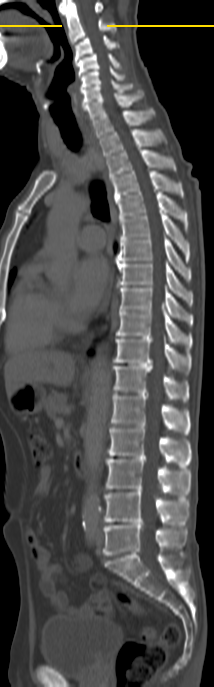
Sagittal CT along the spine; the yellow line, broken over the vertebra, marks the level of the next picture.
The line crosses the C2 vertebral body.
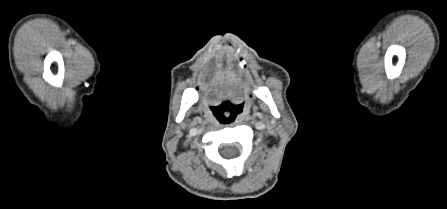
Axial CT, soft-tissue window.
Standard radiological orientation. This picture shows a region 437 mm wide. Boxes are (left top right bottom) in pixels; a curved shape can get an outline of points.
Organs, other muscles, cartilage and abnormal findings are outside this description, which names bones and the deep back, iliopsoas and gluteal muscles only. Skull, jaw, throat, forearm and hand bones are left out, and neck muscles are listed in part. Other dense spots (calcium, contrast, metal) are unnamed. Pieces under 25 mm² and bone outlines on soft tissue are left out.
Anatomy:
C2: (202 126 252 177)
Left humerus: (385 44 404 79)
Right humerus: (43 50 64 87)